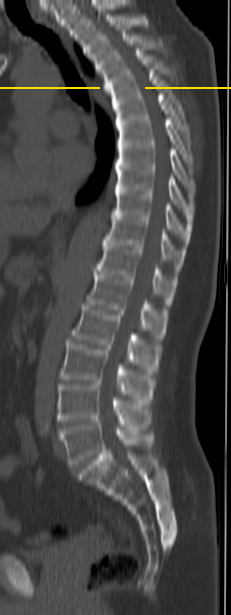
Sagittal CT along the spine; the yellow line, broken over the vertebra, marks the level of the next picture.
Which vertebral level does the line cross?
The slice is at T5.
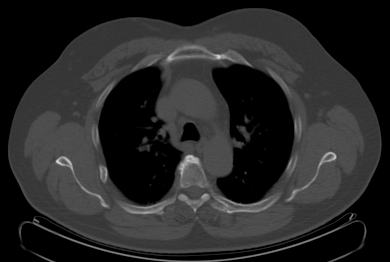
CT, axial slice, bone window.
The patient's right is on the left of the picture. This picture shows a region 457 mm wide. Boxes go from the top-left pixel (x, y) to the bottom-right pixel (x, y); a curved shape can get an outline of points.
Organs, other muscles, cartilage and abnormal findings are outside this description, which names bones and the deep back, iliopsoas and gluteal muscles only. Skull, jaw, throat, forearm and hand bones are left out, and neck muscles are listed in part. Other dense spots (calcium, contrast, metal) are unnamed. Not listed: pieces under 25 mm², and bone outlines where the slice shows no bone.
The T5 vertebra is at (180, 162) to (207, 187) and (179, 197) to (208, 210). Part of T6: (212, 203) to (224, 210) and (200, 194) to (208, 199). The left 2nd rib is at (240, 59) to (250, 66). Left 3rd rib: (268, 69) to (290, 94). Left 4th rib: (294, 117) to (301, 139). Left 5th rib: (286, 156) to (297, 176). The left 6th rib is at outline (210, 187) (221, 197) (242, 205) (255, 204) (276, 194) (278, 197) (272, 204) (256, 212) (228, 212) (227, 207) (211, 195). Right 2nd rib: (133, 63) to (141, 70). Right 3rd rib at (96, 83) to (113, 106). The right 4th rib is at (92, 125) to (97, 147). The right 5th rib is at (99, 165) to (106, 182). The right 6th rib is at outline (177, 186) (175, 198) (163, 208) (162, 213) (132, 213) (120, 205) (120, 203) (138, 207) (155, 205) (171, 197) (176, 192). Sternum at (167, 44) to (219, 60). Left scapula: outline (327, 152) (333, 152) (336, 156) (335, 159) (324, 162) (319, 167) (313, 181) (298, 191) (291, 199) (288, 199) (295, 189) (306, 185) (313, 178) (321, 158). Right scapula: outline (61, 156) (69, 159) (74, 174) (81, 185) (87, 190) (98, 194) (107, 206) (102, 205) (96, 196) (86, 192) (76, 181) (72, 171) (67, 166) (62, 166) (56, 162) (57, 158). Left deep back muscles at (200, 205) to (228, 224). The right deep back muscles are at (164, 203) to (191, 224).